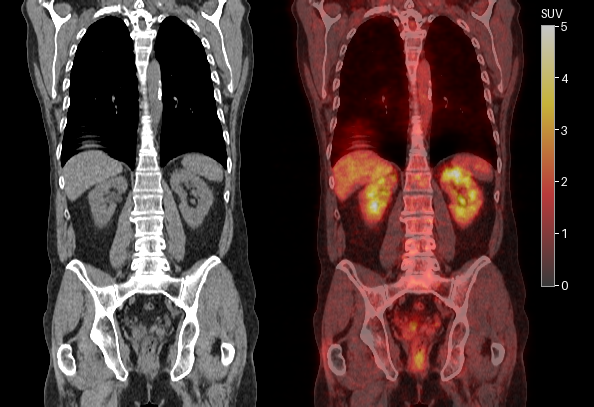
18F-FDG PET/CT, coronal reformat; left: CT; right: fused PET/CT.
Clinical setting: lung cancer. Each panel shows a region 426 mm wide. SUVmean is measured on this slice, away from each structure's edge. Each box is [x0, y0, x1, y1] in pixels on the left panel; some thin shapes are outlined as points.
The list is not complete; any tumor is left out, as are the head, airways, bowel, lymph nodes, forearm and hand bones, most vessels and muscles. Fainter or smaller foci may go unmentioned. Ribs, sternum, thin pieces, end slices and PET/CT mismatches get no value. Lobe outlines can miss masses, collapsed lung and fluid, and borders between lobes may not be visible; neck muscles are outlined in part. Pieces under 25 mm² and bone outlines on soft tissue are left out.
The plane lies in the back part of the trunk.
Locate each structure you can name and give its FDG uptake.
[{"structure": "left kidney", "location": "[170, 169, 212, 226]", "uptake": "SUVmean 3.0, above the liver"}, {"structure": "right kidney", "location": "[88, 176, 127, 226]", "uptake": "SUVmean 2.7, above the liver"}, {"structure": "liver", "location": "[64, 150, 122, 200]", "uptake": "SUVmean 2.3"}, {"structure": "left lower lobe", "location": "[155, 47, 226, 166]", "uptake": "SUVmean 0.5, well below the liver"}, {"structure": "right lower lobe", "location": "[61, 60, 137, 168]", "uptake": "SUVmean 0.6, well below the liver"}, {"structure": "left upper lobe", "location": "[155, 17, 208, 70]", "uptake": "SUVmean 0.5, well below the liver"}, {"structure": "right upper lobe", "location": "[70, 17, 133, 97]", "uptake": "SUVmean 0.4, well below the liver"}, {"structure": "spleen", "location": "[181, 154, 222, 181]", "uptake": "SUVmean 1.6, below the liver"}, {"structure": "aorta", "location": "[146, 58, 163, 127]", "uptake": "SUVmean 1.6, below the liver"}, {"structure": "left deep back muscles", "location": "[143, 0, 157, 10]"}, {"structure": "right deep back muscles", "location": "[117, 0, 133, 8]", "uptake": "SUVmean 1.0"}, {"structure": "left gluteus maximus", "location": "[209, 381, 231, 406] and [237, 321, 241, 346]", "uptake": "SUVmean 0.5"}, {"structure": "left gluteus medius", "location": "[204, 264, 238, 340]", "uptake": "SUVmean 0.7"}, {"structure": "right gluteus medius", "location": "[54, 270, 81, 344]", "uptake": "SUVmean 0.8"}, {"structure": "left gluteus minimus", "location": "[202, 321, 208, 331]"}, {"structure": "right gluteus minimus", "location": "[75, 291, 94, 338]", "uptake": "SUVmean 0.8"}, {"structure": "left psoas", "location": "[162, 184, 184, 258]", "uptake": "SUVmean 0.8"}, {"structure": "left iliacus", "location": "[187, 264, 196, 273]"}, {"structure": "right psoas", "location": "[111, 195, 131, 265]", "uptake": "SUVmean 0.8"}, {"structure": "right iliopsoas", "location": "[87, 266, 111, 284]", "uptake": "SUVmean 0.7"}, {"structure": "left ilium and ischium", "location": "outline 211,255 218,257 220,262 215,263 208,270 197,294 195,318 198,333 192,347 194,359 187,374 177,380 172,380 170,371 176,363 179,332 186,316 184,309 178,305 184,281 187,276 194,276 198,268", "uptake": "SUVmean 1.0"}, {"structure": "right ilium, acetabulum and ischium", "location": "outline 72,259 76,259 83,264 87,277 94,285 97,287 112,285 114,287 114,297 118,305 112,311 112,323 116,332 119,359 127,371 125,380 119,380 115,376 115,371 108,367 99,345 90,337 95,318 95,302 92,294 77,274 69,267 66,267 66,264", "uptake": "SUVmean 1.0"}, {"structure": "sacrum", "location": "[115, 274, 183, 303]", "uptake": "SUVmean 1.4"}, {"structure": "left femur", "location": "[221, 343, 233, 367]", "uptake": "SUVmean 0.5"}, {"structure": "right femur", "location": "[57, 345, 75, 376]", "uptake": "SUVmean 0.4"}, {"structure": "left scapula", "location": "outline 218,0 225,0 224,3 222,4 222,7 220,9 220,14 219,15 219,18 218,19 218,25 219,26 219,29 220,30 221,37 222,38 222,42 223,43 223,46 224,47 224,52 227,58 227,63 230,68 230,74 231,75 231,91 230,91 230,90 228,89 228,84 231,80 231,75 230,74 230,71 228,68 228,66 225,61 225,56 223,55 223,51 222,50 222,45 221,44 221,38 220,37 220,34 217,28 215,27 214,24 210,22 209,20 207,20 206,18 204,18 204,17 202,16 201,14 202,11 203,11 203,12 204,13 206,13 207,15 212,15 215,9 217,8 217,6 218,5", "uptake": "SUVmean 0.6"}, {"structure": "right scapula", "location": "outline 39,0 53,0 51,7 59,17 65,17 69,13 69,18 59,26 56,32 56,53 53,66 54,97 52,97 52,64 55,52 54,38 56,28 49,9 41,5", "uptake": "SUVmean 0.5"}, {"structure": "vertebrae (parts of 15 levels)", "location": "[134, 0, 142, 8] and [157, 4, 159, 7] and [118, 6, 150, 18] and [131, 17, 155, 35] and [135, 36, 151, 50] and [135, 51, 149, 63] and [136, 64, 147, 76] and [140, 79, 144, 82] and [143, 120, 150, 134] and [140, 135, 154, 151] and [136, 154, 158, 170] and [134, 173, 161, 190] and [131, 195, 163, 213] and [129, 216, 161, 235] and [134, 236, 164, 254] and [131, 257, 168, 273]", "uptake": "SUVmean 1.6"}, {"structure": "right ribs", "location": "[94, 6, 116, 16] and [124, 19, 128, 25] and [76, 28, 84, 38] and [131, 32, 133, 38] and [70, 45, 76, 55] and [66, 62, 71, 70] and [63, 79, 69, 91] and [63, 98, 69, 110] and [60, 118, 65, 130] and [56, 144, 60, 158] and [59, 176, 63, 187] and [64, 210, 69, 217]"}, {"structure": "left ribs", "location": "[157, 15, 164, 22] and [187, 21, 198, 31] and [153, 30, 155, 37] and [202, 38, 208, 48] and [207, 54, 213, 65] and [211, 71, 218, 83] and [214, 90, 220, 102] and [217, 109, 224, 123] and [223, 131, 228, 143] and [227, 158, 230, 172] and [225, 191, 228, 202]"}]
Increased uptake in or close to the left kidney lies at [176, 169, 189, 181], [189, 197, 192, 202] and [201, 191, 202, 198]; brightest of these: peak above SUV 5, the top of the scale. On PET there is increased uptake at [99, 193, 103, 196] and [100, 201, 107, 211], in or next to the right kidney (brightest of these: peak above SUV 5, the top of the scale).